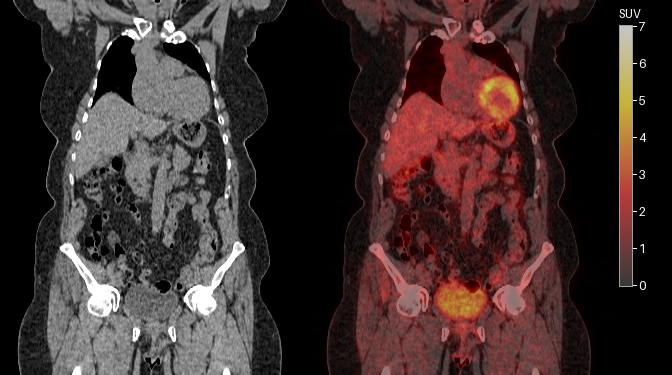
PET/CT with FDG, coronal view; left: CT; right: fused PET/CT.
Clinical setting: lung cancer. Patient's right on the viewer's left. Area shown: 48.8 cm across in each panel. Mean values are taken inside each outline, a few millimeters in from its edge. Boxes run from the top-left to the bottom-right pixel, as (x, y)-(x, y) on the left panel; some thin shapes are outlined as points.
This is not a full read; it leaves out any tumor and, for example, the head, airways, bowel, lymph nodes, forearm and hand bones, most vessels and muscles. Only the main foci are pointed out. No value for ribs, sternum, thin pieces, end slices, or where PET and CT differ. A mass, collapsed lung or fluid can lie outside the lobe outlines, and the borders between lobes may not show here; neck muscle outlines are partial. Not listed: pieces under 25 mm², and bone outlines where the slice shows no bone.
The plane lies in the middle of the trunk.
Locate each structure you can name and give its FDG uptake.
The bladder is at (125, 287)-(177, 320), SUV up to 4.9 here. The gallbladder is at (95, 154)-(108, 166), mean SUV 2.0, similar to the liver. Liver, (74, 94)-(169, 179), mean SUV 2.2. The lower lobe of the right lung is at (93, 90)-(104, 102). Middle lobe of the right lung (95, 75)-(133, 104): mean SUV 0.8, well below the liver. Upper lobe of the left lung (164, 43)-(208, 78): mean SUV 0.5, well below the liver. The upper lobe of the right lung is at (98, 36)-(134, 76), mean SUV 0.6, well below the liver. Pancreas, (124, 150)-(150, 183) and (172, 146)-(189, 168), mean SUV 1.8, below the liver. The stomach with its contents is at (171, 120)-(205, 145), mean SUV 1.9, similar to the liver. Heart muscle outline (182, 75) (194, 75) (205, 84) (209, 97) (209, 108) (200, 117) (182, 117) (168, 110) (165, 100) (166, 92) (171, 92) (173, 102) (179, 111) (187, 114) (198, 114) (204, 108) (203, 90) (198, 81) (187, 80) (178, 87) (174, 87) (173, 81): mean SUV 3.1, above the liver. Right atrium, (131, 73)-(158, 111), mean SUV 1.5, below the liver. The left ventricle is at (167, 81)-(204, 113), mean SUV 3.0, above the liver. Right ventricle at (157, 92)-(169, 113). Aorta (135, 47)-(169, 87) and (152, 157)-(167, 226): mean SUV 1.5, below the liver. Left iliac artery: (187, 270)-(191, 276). Right iliac artery: (115, 270)-(120, 276). Left external iliac or femoral vein: (184, 277)-(192, 286). Right iliac or femoral vein: (115, 277)-(120, 286). IVC: (143, 197)-(147, 200). Portal or splenic vein: (134, 141)-(146, 149) and (130, 133)-(136, 138). Pulmonary trunk (161, 56)-(181, 76): mean SUV 1.5, below the liver. Right gluteus medius: (55, 264)-(64, 290). Left gluteus minimus at outline (237, 257) (238, 261) (235, 266) (233, 280) (231, 281) (231, 290) (229, 291) (227, 290) (224, 281) (229, 272) (234, 269) (234, 261). Right gluteus minimus, (63, 257)-(80, 293), mean SUV 1.5. Left iliopsoas muscle outline (228, 251) (230, 251) (230, 254) (227, 260) (212, 274) (209, 282) (205, 284) (194, 282) (192, 276) (193, 262) (199, 268) (203, 268) (218, 261) and (210, 304)-(225, 335): mean SUV 1.0. The right iliopsoas muscle is at (81, 257)-(113, 284) and (81, 319)-(95, 335), mean SUV 0.9. The left iliac bone and acetabulum are at outline (234, 242) (241, 242) (244, 248) (230, 262) (218, 284) (211, 291) (203, 293) (198, 300) (197, 306) (194, 310) (193, 308) (191, 310) (184, 301) (185, 294) (194, 285) (206, 287) (211, 284) (215, 272) (228, 260), mean SUV 1.5. The left ischiopubic ramus is at (168, 326)-(175, 340). Right iliac bone and acetabulum outline (64, 242) (71, 244) (73, 252) (99, 285) (110, 285) (116, 289) (119, 294) (119, 303) (116, 310) (113, 310) (106, 297) (91, 293) (88, 290) (85, 279) (79, 273) (76, 264) (67, 254) (60, 250) (60, 246): mean SUV 1.4. Right ischiopubic ramus at (132, 326)-(139, 340). Left clavicle (164, 21)-(173, 33): mean SUV 1.6. Right clavicle (134, 17)-(150, 36): mean SUV 1.2. The left femur is at (197, 294)-(215, 314) and (223, 367)-(229, 374), mean SUV 0.8. The right femur is at (87, 294)-(111, 316) and (72, 366)-(80, 374), mean SUV 0.8. The sternum is at (161, 32)-(170, 42). Right ribs: (107, 41)-(110, 48) and (97, 60)-(100, 68) and (93, 79)-(96, 89) and (88, 99)-(92, 106) and (82, 112)-(86, 121) and (76, 131)-(80, 140) and (72, 154)-(73, 158) and (69, 172)-(72, 183). Left ribs: (195, 45)-(198, 51) and (205, 64)-(208, 72) and (211, 81)-(214, 89) and (215, 99)-(217, 108) and (218, 116)-(222, 123) and (223, 133)-(227, 143) and (228, 159)-(230, 166) and (225, 186)-(228, 196).
On PET there is increased uptake at (142, 307)-(147, 312), (148, 296)-(158, 305) and (151, 302)-(164, 314), in or next to the bladder (highest among them: SUV up to 4.9 here).